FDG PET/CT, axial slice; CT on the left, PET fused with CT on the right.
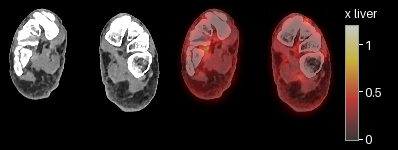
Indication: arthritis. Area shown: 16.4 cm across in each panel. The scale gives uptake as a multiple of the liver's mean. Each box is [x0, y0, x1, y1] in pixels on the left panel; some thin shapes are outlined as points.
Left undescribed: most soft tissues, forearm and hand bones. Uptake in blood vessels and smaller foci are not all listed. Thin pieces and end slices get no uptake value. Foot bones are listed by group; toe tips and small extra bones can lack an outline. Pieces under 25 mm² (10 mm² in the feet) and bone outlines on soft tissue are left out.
The slice passes through the ankles or feet.
| Structure | Location | Uptake |
|---|---|---|
| right tarsal and metatarsal bones | [14, 11, 59, 74] | - |
| left tarsal bones | [106, 16, 151, 77] | mean uptake 0.1 times the liver's |